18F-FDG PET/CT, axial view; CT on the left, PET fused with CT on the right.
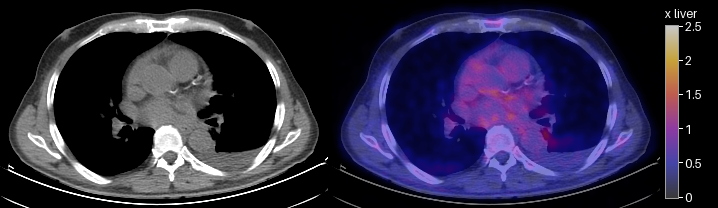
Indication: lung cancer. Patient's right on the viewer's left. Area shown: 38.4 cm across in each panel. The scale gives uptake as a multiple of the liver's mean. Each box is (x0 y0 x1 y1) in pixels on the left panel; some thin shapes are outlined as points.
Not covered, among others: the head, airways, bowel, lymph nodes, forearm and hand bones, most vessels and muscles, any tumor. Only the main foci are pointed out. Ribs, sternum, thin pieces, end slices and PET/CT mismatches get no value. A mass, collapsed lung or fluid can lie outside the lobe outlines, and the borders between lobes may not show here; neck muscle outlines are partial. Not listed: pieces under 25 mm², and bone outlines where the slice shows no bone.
The slice passes through the chest.
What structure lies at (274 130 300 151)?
Left scapula.
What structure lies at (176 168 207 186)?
Left deep back muscles, mean uptake 0.4 times the liver's.
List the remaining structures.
Vertebrae (parts of three levels): (154 127 181 155) and (176 156 182 162) and (159 159 165 162) and (157 161 183 173) and (169 174 173 180)
Right upper lobe: (56 32 163 94); mean uptake 0.2 times the liver's
Right middle lobe: (55 77 119 124); mean uptake 0.3 times the liver's
Left lower lobe: (222 100 274 145); mean uptake 0.3 times the liver's
Junction of the right ventricular outflow tract and the main pulmonary artery: (169 51 195 80)
Left upper lobe: (172 31 274 113); mean uptake 0.2 times the liver's
Left ribs: (220 29 243 42) and (267 63 279 86) and (274 106 283 128) and (249 141 273 170) and outline 185,147 195,159 219,173 211,173 194,167 182,154
Right deep back muscles: (135 169 167 188); mean uptake 0.5 times the liver's
Sternum: (147 20 172 31)
Right lower lobe: (59 120 152 171); mean uptake 0.3 times the liver's
Aorta: (143 64 171 93) and (189 128 211 150); mean uptake 0.8 times the liver's
Left atrium: (141 98 184 123); mean uptake 0.8 times the liver's
Right ribs: (80 31 103 45) and (47 75 56 107) and (51 126 63 153) and (153 150 157 162) and outline 78,165 109,182 99,183 87,178 78,170
Right scapula: (28 134 60 158)
Right atrium: (128 59 144 84)